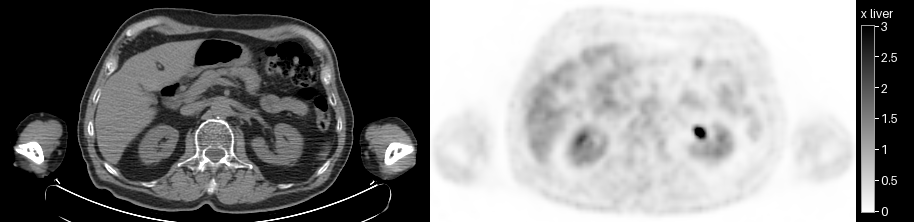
[18F]FDG PET/CT, transverse slice; CT on the left, PET in inverted gray scale on the right.
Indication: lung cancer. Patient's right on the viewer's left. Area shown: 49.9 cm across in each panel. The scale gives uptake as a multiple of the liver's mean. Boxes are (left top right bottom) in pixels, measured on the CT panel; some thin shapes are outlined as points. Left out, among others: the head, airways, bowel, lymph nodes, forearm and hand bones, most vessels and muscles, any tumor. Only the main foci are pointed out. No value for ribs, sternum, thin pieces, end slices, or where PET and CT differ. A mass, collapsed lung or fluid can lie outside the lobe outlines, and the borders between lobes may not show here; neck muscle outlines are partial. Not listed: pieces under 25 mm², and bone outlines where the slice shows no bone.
Abdominal level.
[{"structure": "gallbladder", "location": "(144 90 155 101)"}, {"structure": "left kidney", "location": "(252 124 302 164)", "uptake": "mean uptake 1.0 times the liver's"}, {"structure": "right kidney", "location": "(138 125 178 164)", "uptake": "mean uptake 1.4 times the liver's"}, {"structure": "liver", "location": "(95 39 201 162)", "uptake": "here 0.9 times the whole liver's mean"}, {"structure": "pancreas", "location": "outline 233,67 242,67 250,75 256,76 258,84 252,92 248,91 239,75 230,77 221,74 206,88 190,89 188,93 193,97 186,97 185,93 204,71 229,70", "uptake": "mean uptake 0.5 times the liver's"}, {"structure": "stomach", "location": "(186 38 251 77)", "uptake": "mean uptake 0.3 times the liver's"}, {"structure": "aorta", "location": "(211 97 230 118)", "uptake": "mean uptake 0.8 times the liver's"}, {"structure": "inferior vena cava", "location": "(180 102 200 115)"}, {"structure": "portal and splenic vein", "location": "(209 78 233 84) and (189 89 205 95)"}, {"structure": "left deep back muscles", "location": "(220 169 269 202)", "uptake": "mean uptake 0.4 times the liver's"}, {"structure": "right deep back muscles", "location": "(157 171 206 199)", "uptake": "mean uptake 0.4 times the liver's"}, {"structure": "left psoas", "location": "(237 133 243 154)"}, {"structure": "right psoas", "location": "(186 136 192 154)"}, {"structure": "left humerus", "location": "(385 142 412 164)", "uptake": "mean uptake 0.2 times the liver's"}, {"structure": "right humerus", "location": "(17 141 43 163)", "uptake": "mean uptake 0.2 times the liver's"}, {"structure": "vertebrae (parts of two levels)", "location": "(178 120 251 171) and (211 180 215 186)", "uptake": "mean uptake 0.7 times the liver's"}, {"structure": "right ribs", "location": "(106 64 112 73) and (93 90 99 102) and (88 123 92 135) and (105 164 116 175) and (143 181 155 186)"}, {"structure": "left ribs", "location": "(325 77 329 82) and (330 95 335 104) and (337 120 341 130) and (318 162 328 174) and (279 185 291 188)"}]
On PET there is increased uptake at (264 127 275 138), in or next to the left kidney (peak over 3 x liver, where the scale ends). On PET there is increased uptake at (148 136 154 142), in or next to the right kidney (peak uptake 2.3 times the liver's mean).